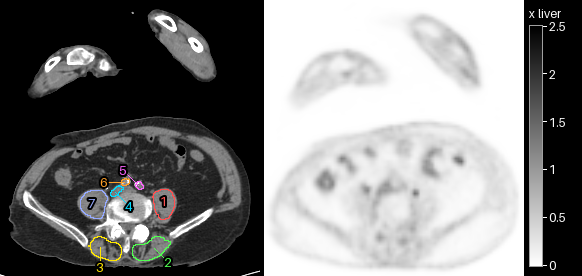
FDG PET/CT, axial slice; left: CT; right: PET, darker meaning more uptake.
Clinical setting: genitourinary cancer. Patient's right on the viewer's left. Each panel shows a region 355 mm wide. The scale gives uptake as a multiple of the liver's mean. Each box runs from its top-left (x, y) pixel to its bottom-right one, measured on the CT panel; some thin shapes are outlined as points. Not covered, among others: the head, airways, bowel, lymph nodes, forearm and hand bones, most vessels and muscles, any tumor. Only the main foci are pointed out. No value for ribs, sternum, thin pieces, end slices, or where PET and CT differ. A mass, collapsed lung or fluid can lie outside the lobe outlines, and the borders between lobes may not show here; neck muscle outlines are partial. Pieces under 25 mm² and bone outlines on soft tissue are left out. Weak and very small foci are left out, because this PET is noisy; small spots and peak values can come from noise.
Lower abdomen, at the iliac crests.
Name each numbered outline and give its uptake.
1: left psoas, mean uptake 0.3 times the liver's
2: left deep back muscles, mean uptake 0.5 times the liver's
3: right deep back muscles, mean uptake 0.4 times the liver's
4: right common iliac vein
5: left common iliac artery
6: right common iliac artery
7: right psoas, mean uptake 0.4 times the liver's
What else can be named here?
Left common iliac vein: (122, 186) to (132, 191)
Right gluteus medius: outline (38, 216) (63, 227) (73, 236) (72, 239) (52, 228)
Left ilium: outline (208, 209) (212, 210) (205, 220) (175, 237) (170, 235) (178, 226) (191, 221); mean uptake 0.5 times the liver's
Right ilium: outline (25, 190) (41, 209) (79, 230) (85, 236) (86, 244) (83, 246) (63, 226) (26, 206) (23, 199); mean uptake 0.5 times the liver's
Vertebrae (parts of two levels): (144, 200) to (151, 217) and outline (114, 200) (120, 201) (121, 209) (131, 218) (138, 220) (119, 221) (117, 224) (124, 232) (116, 228) (110, 239) (104, 229) (96, 230) (95, 227) (107, 220) (107, 206) and (136, 224) to (148, 239) and (114, 230) to (119, 237) and (132, 230) to (143, 242) and (124, 237) to (129, 252); mean uptake 0.4 times the liver's